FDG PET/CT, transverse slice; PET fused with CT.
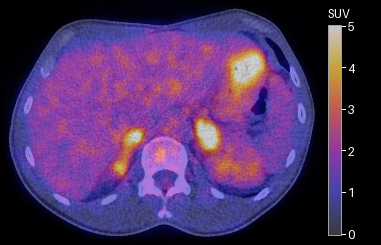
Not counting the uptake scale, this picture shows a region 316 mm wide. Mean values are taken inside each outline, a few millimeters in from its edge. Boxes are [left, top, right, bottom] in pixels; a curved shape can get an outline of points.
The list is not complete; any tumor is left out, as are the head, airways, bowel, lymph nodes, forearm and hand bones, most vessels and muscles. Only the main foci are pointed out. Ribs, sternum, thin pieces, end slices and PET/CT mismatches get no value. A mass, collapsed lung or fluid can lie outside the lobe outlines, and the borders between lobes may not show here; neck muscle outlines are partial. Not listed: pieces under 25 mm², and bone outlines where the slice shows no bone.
The slice passes through the abdomen.
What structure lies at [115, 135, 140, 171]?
Right adrenal gland.
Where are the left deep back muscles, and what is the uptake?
At [175, 188, 246, 226]; SUVmean 0.8.
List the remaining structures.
Inferior vena cava: [130, 113, 154, 135]; SUVmean 2.0
Left ribs: [290, 67, 298, 84] and [298, 104, 304, 120] and [287, 150, 294, 164] and [255, 188, 267, 198] and [211, 188, 223, 197]
Vertebrae (parts of two levels): [137, 137, 190, 196] and [168, 184, 181, 196] and [148, 186, 159, 194] and [159, 210, 168, 216]; SUVmean 2.1
Aorta: [164, 115, 186, 135]; SUVmean 2.2
Liver: [31, 30, 261, 198]; SUVmean 2.0
Left lower lobe: [272, 44, 287, 66]
Left kidney: [205, 155, 261, 186]; SUVmean 2.7
Left adrenal gland: [198, 125, 210, 149]; overlapped by the focus
Right ribs: [25, 96, 32, 112] and [25, 145, 33, 164] and [53, 195, 67, 203] and [101, 195, 116, 203]
Stomach: [218, 59, 263, 118]; SUVmean 3.7; within 1 cm of its outline or inside it: peak above SUV 5, the top of the scale
Spleen: [222, 90, 295, 169]; SUVmean 1.7
Right deep back muscles: [85, 193, 158, 224]; SUVmean 0.7
There is a focus of increased uptake over the left adrenal gland (peak above SUV 5, the top of the scale), at [197, 121, 218, 149]. A focus of increased uptake lies over the right adrenal gland, at [127, 131, 141, 145]; peak above SUV 5, the top of the scale.
There is increased uptake at [116, 164, 123, 171] (peak SUV 4.7 in this picture).